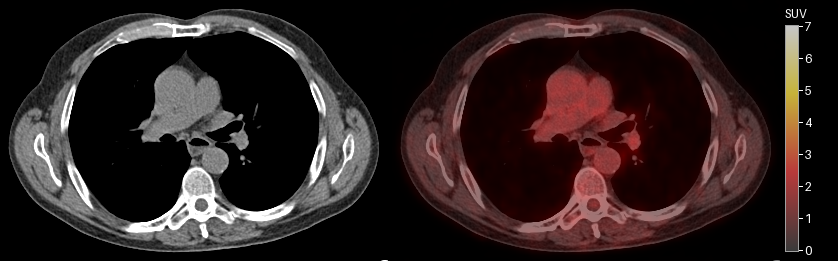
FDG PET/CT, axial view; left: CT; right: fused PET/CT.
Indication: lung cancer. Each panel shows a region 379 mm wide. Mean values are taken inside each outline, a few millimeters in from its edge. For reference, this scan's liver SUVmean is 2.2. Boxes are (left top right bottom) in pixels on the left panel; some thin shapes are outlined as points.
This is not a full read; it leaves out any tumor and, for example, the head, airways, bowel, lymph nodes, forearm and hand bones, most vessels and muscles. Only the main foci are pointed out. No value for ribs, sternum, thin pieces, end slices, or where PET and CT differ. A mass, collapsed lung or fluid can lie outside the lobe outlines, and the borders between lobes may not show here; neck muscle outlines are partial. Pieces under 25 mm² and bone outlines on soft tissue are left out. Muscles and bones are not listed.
The slice passes through the chest.
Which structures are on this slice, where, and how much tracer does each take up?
| Structure | Location | Uptake |
|---|---|---|
| left lower lobe | (220 144 311 210) | SUVmean about 0.5, well below the liver |
| right lower lobe | (111 141 190 220) | SUVmean about 0.5, well below the liver |
| left upper lobe | (188 32 318 156) | SUVmean about 0.4, well below the liver |
| right upper lobe | (69 38 188 210) | SUVmean about 0.4, well below the liver |
| aorta | (154 69 193 105) and (202 146 228 173) | SUVmean about 1.7, below the liver |
| pulmonary artery | outline 203,75 210,75 219,84 219,100 213,111 181,130 153,139 149,137 148,127 158,118 181,109 191,99 195,84 and (237 135 248 148) | SUVmean about 1.8, below the liver |